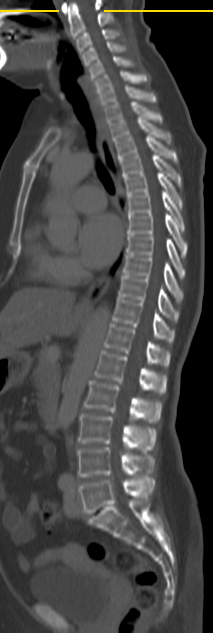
Sagittal CT along the spine; the yellow line, broken over the vertebra, marks the level of the next picture.
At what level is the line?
The slice is at C1, the atlas.
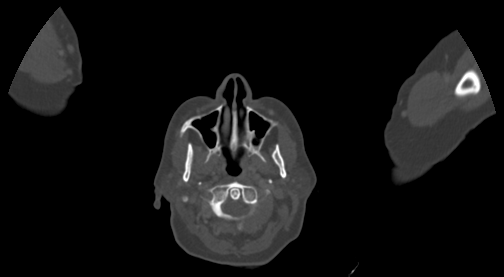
CT, axial slice, bone window.
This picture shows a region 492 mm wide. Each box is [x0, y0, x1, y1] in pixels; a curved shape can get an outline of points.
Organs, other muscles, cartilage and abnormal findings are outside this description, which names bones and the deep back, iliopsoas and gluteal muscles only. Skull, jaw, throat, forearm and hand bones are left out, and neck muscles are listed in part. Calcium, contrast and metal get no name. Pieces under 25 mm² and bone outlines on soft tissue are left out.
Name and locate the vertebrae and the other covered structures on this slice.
C1 vertebra: [208, 182, 257, 220] and [265, 190, 270, 195]. The part of C2 is at [229, 189, 239, 200]. The left humerus is at [454, 69, 480, 98].